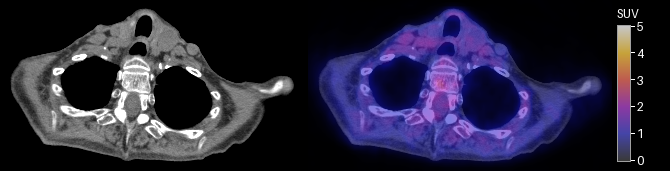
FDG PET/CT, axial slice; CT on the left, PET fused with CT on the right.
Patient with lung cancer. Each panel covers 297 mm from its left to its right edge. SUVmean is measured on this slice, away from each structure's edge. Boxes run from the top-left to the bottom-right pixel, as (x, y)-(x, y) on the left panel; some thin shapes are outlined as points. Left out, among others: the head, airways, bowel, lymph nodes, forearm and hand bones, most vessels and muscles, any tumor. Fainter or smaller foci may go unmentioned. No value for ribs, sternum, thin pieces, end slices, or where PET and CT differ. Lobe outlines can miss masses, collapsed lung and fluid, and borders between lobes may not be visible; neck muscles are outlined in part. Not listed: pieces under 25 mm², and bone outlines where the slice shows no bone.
Level of the thoracic inlet.
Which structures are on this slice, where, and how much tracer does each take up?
The left upper lobe is at (154, 66)-(211, 126), SUVmean about 0.4. The right upper lobe is at (61, 57)-(117, 110), SUVmean about 0.4. Left thyroid lobe at (150, 29)-(158, 48). Right thyroid lobe: (120, 24)-(133, 46). Left deep back muscles (132, 131)-(153, 148): SUVmean about 1.3. The right deep back muscles are at (100, 125)-(122, 148), SUVmean about 1.1. The left clavicle is at (253, 81)-(282, 92). Vertebrae (parts of four levels), (123, 57)-(150, 70) and (121, 71)-(150, 93) and (118, 92)-(126, 107) and (140, 95)-(146, 108) and (115, 109)-(125, 121) and (98, 114)-(114, 124) and (140, 115)-(146, 122) and (146, 125)-(160, 137), SUVmean about 1.8. Right ribs at (72, 54)-(85, 59) and (54, 68)-(63, 74) and (52, 85)-(60, 94) and (61, 106)-(108, 119). Left ribs at (186, 68)-(200, 76) and (212, 91)-(219, 99) and (211, 106)-(219, 117) and (151, 120)-(167, 131) and (183, 129)-(202, 137).